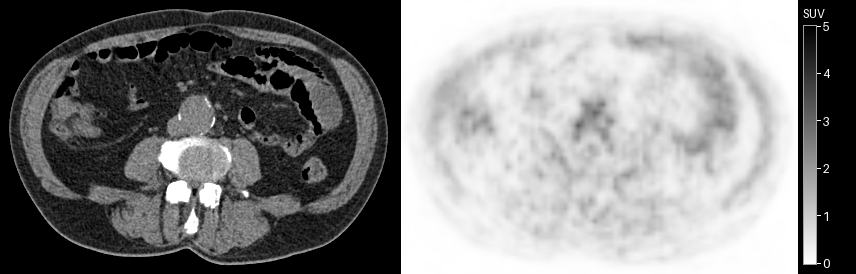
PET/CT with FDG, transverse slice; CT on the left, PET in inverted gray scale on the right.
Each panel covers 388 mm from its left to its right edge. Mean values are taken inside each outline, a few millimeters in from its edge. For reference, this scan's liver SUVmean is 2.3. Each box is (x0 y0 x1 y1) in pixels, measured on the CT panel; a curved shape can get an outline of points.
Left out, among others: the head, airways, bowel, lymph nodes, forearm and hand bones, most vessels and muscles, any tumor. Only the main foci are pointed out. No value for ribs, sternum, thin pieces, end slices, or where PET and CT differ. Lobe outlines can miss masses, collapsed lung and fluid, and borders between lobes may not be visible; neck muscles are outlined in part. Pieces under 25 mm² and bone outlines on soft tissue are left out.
Abdominal level.
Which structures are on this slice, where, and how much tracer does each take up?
| Structure | Location | Uptake |
|---|---|---|
| aorta | (181 96 214 132) | mean SUV 1.9, below the liver |
| IVC | (167 118 183 135) | mean SUV 2.2, similar to the liver |
| left paraspinal muscles | (201 201 265 250) | mean SUV 0.9 |
| right paraspinal muscles | (113 199 183 243) | mean SUV 0.8 |
| left psoas muscle | (232 139 259 186) | mean SUV 1.0 |
| right psoas muscle | (127 138 159 181) | mean SUV 1.0 |
| vertebrae (parts of two levels) | (162 140 195 169) and (165 181 184 202) and (205 184 221 206) and (173 187 189 202) and (201 189 210 205) and (185 210 197 232) | mean SUV 1.0 |